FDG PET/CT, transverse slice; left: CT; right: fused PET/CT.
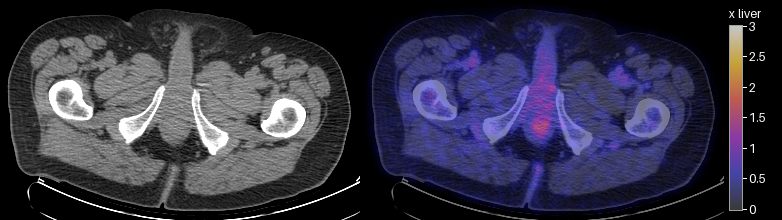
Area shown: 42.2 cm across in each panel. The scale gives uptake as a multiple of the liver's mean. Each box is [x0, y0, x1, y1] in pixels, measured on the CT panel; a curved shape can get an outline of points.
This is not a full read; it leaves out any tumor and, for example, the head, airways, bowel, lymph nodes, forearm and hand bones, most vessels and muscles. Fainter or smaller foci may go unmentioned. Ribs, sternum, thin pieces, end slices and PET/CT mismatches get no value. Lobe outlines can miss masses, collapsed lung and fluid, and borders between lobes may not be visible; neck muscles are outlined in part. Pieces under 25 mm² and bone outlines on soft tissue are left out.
The slice passes through the pelvis.
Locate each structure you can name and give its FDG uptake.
[{"structure": "left gluteus maximus", "location": "[187, 145, 299, 194]", "uptake": "about 0.3 x liver"}, {"structure": "right gluteus maximus", "location": "[42, 122, 157, 183]", "uptake": "about 0.4 x liver"}, {"structure": "left iliopsoas muscle", "location": "[268, 93, 277, 101]"}, {"structure": "left ischiopubic ramus and ischium", "location": "outline 194,90 198,93 199,107 204,117 227,135 225,144 214,154 203,143 196,125 191,103", "uptake": "about 0.5 x liver"}, {"structure": "right ischiopubic ramus and ischium", "location": "outline 160,86 164,87 163,95 154,113 140,135 127,142 119,130 120,120 143,112", "uptake": "about 0.6 x liver"}, {"structure": "left femur", "location": "[262, 98, 305, 138]", "uptake": "about 0.4 x liver"}, {"structure": "right femur", "location": "[49, 80, 92, 120]", "uptake": "about 0.6 x liver"}]